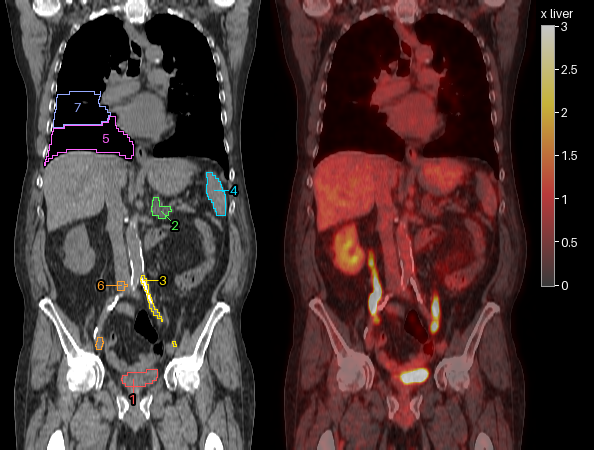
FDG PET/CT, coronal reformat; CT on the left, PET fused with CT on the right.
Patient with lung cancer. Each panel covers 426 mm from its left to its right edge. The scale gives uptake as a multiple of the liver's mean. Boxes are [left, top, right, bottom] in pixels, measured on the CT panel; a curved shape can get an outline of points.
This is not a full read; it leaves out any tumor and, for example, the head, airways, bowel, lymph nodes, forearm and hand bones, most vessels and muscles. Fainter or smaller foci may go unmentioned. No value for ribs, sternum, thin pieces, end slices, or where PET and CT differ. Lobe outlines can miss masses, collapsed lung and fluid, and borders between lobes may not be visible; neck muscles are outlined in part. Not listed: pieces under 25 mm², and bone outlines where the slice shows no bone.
The plane lies in the middle of the trunk.
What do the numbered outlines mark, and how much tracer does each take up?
1: bladder, peak above the display maximum of 3 x liver
2: left adrenal
3: left iliac or femoral artery
4: spleen, about 0.6 x liver
5: lower lobe of the right lung, about 0.2 x liver
6: right iliac or femoral vein
7: middle lobe of the right lung, about 0.2 x liver
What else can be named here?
Right kidney: [64, 225, 94, 274]; about 1.5 x liver
Liver: [44, 153, 108, 230] and [121, 169, 127, 186]; here 1.1 times the whole liver's mean
Lower lobe of the left lung: [153, 131, 228, 177]; about 0.2 x liver
Upper lobe of the left lung: [146, 16, 222, 133]; about 0.2 x liver
Upper lobe of the right lung: [57, 16, 128, 93]; about 0.2 x liver
Pancreas: [176, 203, 195, 211]
Stomach with its contents: [145, 156, 195, 193]; about 1.0 x liver
Left atrium: [120, 94, 164, 136]; about 0.8 x liver
Aorta: [126, 212, 143, 277] and [146, 47, 161, 58] and [136, 200, 140, 205]; about 0.9 x liver
Right iliac artery: outline 133,275 137,275 138,278 134,290 129,290 124,296 120,296 115,305 107,312 102,322 99,336 95,340 95,328 107,300 109,297 116,297 117,294 124,294 125,291 128,291
Left external iliac vein: [166, 344, 173, 355]
Left common iliac vein: [131, 291, 139, 299]
IVC: [105, 156, 129, 280]; about 0.9 x liver
Portal or splenic vein: [169, 200, 175, 205]
Pulmonary artery: [105, 78, 138, 99] and [149, 69, 165, 83]; about 0.8 x liver
Left gluteus medius: [221, 322, 235, 368]; about 0.3 x liver
Right gluteus medius: [31, 322, 48, 374]; about 0.3 x liver
Left gluteus minimus: [209, 325, 222, 374]; about 0.3 x liver
Right gluteus minimus: [47, 319, 59, 368]; about 0.3 x liver
Left iliopsoas muscle: outline 209,309 211,309 209,321 206,322 189,355 176,355 176,350 184,331 187,331 188,334 195,331 and [198, 381, 214, 418]; about 0.3 x liver
Right iliopsoas muscle: outline 58,312 63,312 63,315 70,322 74,322 81,331 85,331 91,344 91,352 83,352 82,349 79,349 78,344 75,343 67,328 64,327 and [61, 397, 72, 418]; about 0.3 x liver
Left iliac bone and acetabulum: outline 217,303 225,303 229,311 223,311 220,318 213,325 201,365 198,368 185,368 181,372 176,386 166,386 164,375 169,362 172,359 182,359 183,356 193,355 199,337 202,336 207,327; about 0.4 x liver
Left pubis: [140, 397, 151, 418]
Right iliac bone and acetabulum: outline 45,297 52,303 61,324 72,337 77,349 83,350 84,353 93,353 94,356 100,359 104,372 101,386 95,386 97,378 93,377 90,371 86,371 85,368 72,368 71,365 68,365 67,353 64,352 56,325 39,305 40,300 44,300; about 0.5 x liver
Right pubis: [117, 397, 127, 418]
Right clavicle: [81, 0, 85, 2]
Left femur: [179, 369, 198, 390] and [204, 431, 222, 449]; about 0.3 x liver
Right femur: [67, 362, 95, 390] and [48, 431, 63, 449]; about 0.3 x liver
Left humerus: [214, 0, 233, 5]
Right humerus: [33, 0, 59, 15]; about 0.4 x liver
Right scapula: [67, 0, 71, 2]
Vertebrae (parts of two levels): [128, 0, 144, 5] and [126, 3, 146, 21]; about 0.5 x liver
Right ribs: [117, 6, 123, 8] and [90, 9, 105, 18] and [71, 25, 78, 33] and [59, 44, 65, 52] and [55, 62, 61, 71] and [51, 84, 56, 93] and [49, 100, 54, 111] and [47, 122, 51, 133] and [43, 147, 47, 155] and [37, 175, 41, 186] and [37, 206, 43, 215]
Left ribs: [147, 9, 150, 11] and [169, 9, 181, 18] and [195, 25, 202, 30] and [208, 37, 213, 46] and [213, 56, 219, 61] and [216, 75, 222, 80] and [219, 94, 224, 102] and [221, 112, 225, 124] and [223, 141, 228, 152] and [229, 169, 233, 180] and [229, 200, 234, 211]
On PET there is increased uptake at [130, 369, 157, 383], in or next to the bladder (peak above the display maximum of 3 x liver). Increased uptake in or close to the right kidney lies at [81, 256, 85, 261]; up to 2.3 x liver.
There is also increased uptake at [161, 297, 168, 318] and [161, 322, 168, 330] (highest among them: peak above the display maximum of 3 x liver), outside the named organs. Uptake is also increased at [98, 269, 111, 315] and [99, 259, 102, 268] (highest among them: peak above the display maximum of 3 x liver).